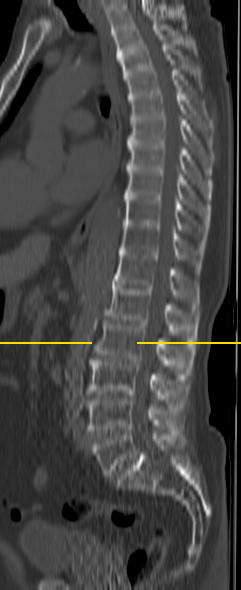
The yellow line on this side view shows where the following axial slice lies.
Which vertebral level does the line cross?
The slice is at L2.
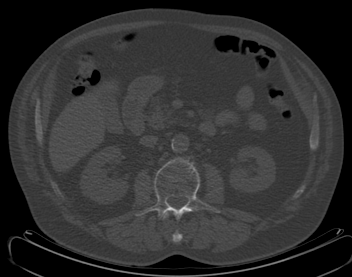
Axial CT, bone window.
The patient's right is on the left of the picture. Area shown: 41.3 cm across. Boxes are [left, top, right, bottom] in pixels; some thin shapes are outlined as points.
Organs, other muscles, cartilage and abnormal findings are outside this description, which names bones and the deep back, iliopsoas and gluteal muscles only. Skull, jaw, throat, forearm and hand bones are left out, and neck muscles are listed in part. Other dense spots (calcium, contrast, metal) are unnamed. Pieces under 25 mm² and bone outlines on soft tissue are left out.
The part of L1 is at [173, 232, 181, 241]. L2 vertebra at [136, 158, 219, 219]. The left 10th rib is at [311, 143, 317, 148]. Left 11th rib at [294, 186, 304, 198]. Right 11th rib: [52, 182, 61, 197]. Left deep back muscles at [184, 214, 246, 248]. Right deep back muscles: [109, 217, 172, 249]. Left psoas at [204, 167, 222, 203]. The right psoas is at [134, 172, 150, 205].